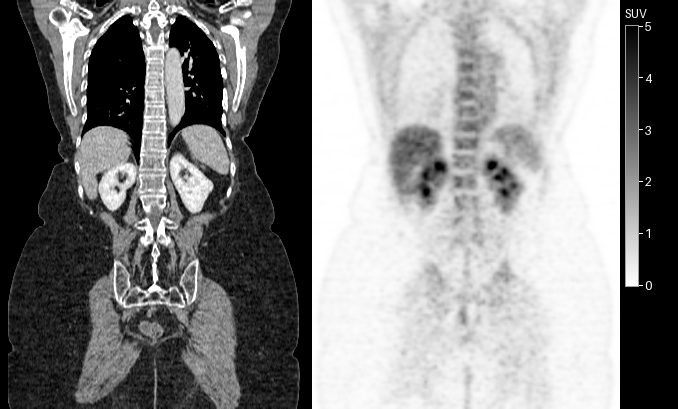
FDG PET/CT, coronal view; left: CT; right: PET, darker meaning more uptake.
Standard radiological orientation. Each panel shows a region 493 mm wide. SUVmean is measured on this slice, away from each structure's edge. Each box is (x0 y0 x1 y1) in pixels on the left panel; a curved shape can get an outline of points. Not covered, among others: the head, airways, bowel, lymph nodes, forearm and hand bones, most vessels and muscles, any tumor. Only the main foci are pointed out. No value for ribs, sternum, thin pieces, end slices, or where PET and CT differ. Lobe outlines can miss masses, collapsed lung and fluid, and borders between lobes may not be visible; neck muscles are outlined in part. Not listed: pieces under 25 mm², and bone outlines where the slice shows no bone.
The plane lies in the back part of the trunk.
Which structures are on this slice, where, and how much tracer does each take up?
| Structure | Location | Uptake |
|---|---|---|
| left kidney | (169 154 212 213) | SUVmean 2.9 |
| right kidney | (98 161 135 211) | SUVmean 3.1 |
| liver | (79 126 130 200) | SUVmean 2.8 |
| left lower lobe | (168 60 224 143) | SUVmean 0.7 |
| right lower lobe | (82 58 144 160) | SUVmean 0.7 |
| left upper lobe | (169 17 221 82) | SUVmean 0.5 |
| right upper lobe | (87 15 143 91) | SUVmean 0.5 |
| spleen | (181 126 228 173) | SUVmean 1.8 |
| aorta | (164 47 183 127) | SUVmean 1.7 |
| left deep back muscles | (159 231 195 284) and (161 0 170 3) | SUVmean 0.7 |
| right deep back muscles | (112 236 151 286) and (133 0 146 7) | SUVmean 0.7 |
| left gluteus maximus | (190 280 237 406) | SUVmean 0.6 |
| right gluteus maximus | (77 276 134 400) | SUVmean 0.6 |
| left gluteus medius | (201 272 204 277) | - |
| left psoas | (167 180 180 219) | SUVmean 0.8 |
| right psoas | (125 188 136 222) | SUVmean 0.8 |
| left ilium | (180 259 197 305) | SUVmean 1.4 |
| right ilium | (114 259 129 303) | SUVmean 1.3 |
| sacrum | (122 276 184 307) | SUVmean 1.1 |
| left clavicle | (219 2 235 12) | - |
| right clavicle | (73 4 91 18) | SUVmean 0.7 |
| left humerus | (243 9 250 18) | - |
| right humerus | (49 6 70 31) | SUVmean 0.5 |
| left scapula | outline 233,17 237,17 242,21 242,23 238,24 237,29 239,44 244,49 245,58 245,76 235,110 233,110 233,98 235,97 237,83 235,41 221,29 222,26 229,24 and (236 0 250 7) | SUVmean 1.2 |
| right scapula | outline 71,17 77,17 81,25 88,28 86,35 76,37 72,45 70,93 75,113 70,110 65,91 64,54 60,35 60,32 67,27 and (60 0 73 12) | SUVmean 1.1 |
| vertebrae (parts of 17 levels) | (147 0 158 10) and (133 6 140 14) and (164 6 174 14) and (143 11 165 20) and (158 19 166 27) and (140 21 149 27) and (147 34 165 46) and (145 47 163 61) and (145 62 163 74) and (145 75 163 89) and (145 90 163 102) and (144 105 165 117) and (142 120 165 134) and (141 135 165 151) and (139 154 165 170) and (138 174 165 192) and (140 195 165 213) and (157 216 176 245) and (135 218 151 245) and (140 236 143 241) and (167 236 169 241) and (152 244 158 260) and (152 263 155 271) | SUVmean 2.3 |
| right ribs | outline 125,8 131,9 130,12 121,14 100,33 101,26 109,19 114,17 121,9 and (133 21 138 25) and (140 32 144 38) and (88 39 95 46) and (143 45 145 52) and (84 51 89 59) and (82 66 86 76) and (81 81 85 91) and (81 98 85 106) and (82 114 85 123) and (76 137 79 147) and (74 161 78 173) and (78 186 81 196) | - |
| left ribs | (174 8 186 14) and (170 19 173 23) and (196 23 209 33) and (165 32 168 37) and (213 41 219 48) and (219 54 224 63) and (221 69 226 78) and (223 90 226 98) and (223 99 226 110) and (222 114 224 125) and (227 139 230 149) and (231 163 234 175) and (227 188 230 196) | - |
Increased uptake in or close to the left kidney lies at (175 161 184 170), (183 174 190 179) and (190 189 194 194); brightest of these: peak above SUV 5, the top of the scale. Increased uptake in or close to the right kidney lies at (111 169 115 179), (111 186 116 196) and (122 161 131 170); highest among them: peak above SUV 5, the top of the scale.